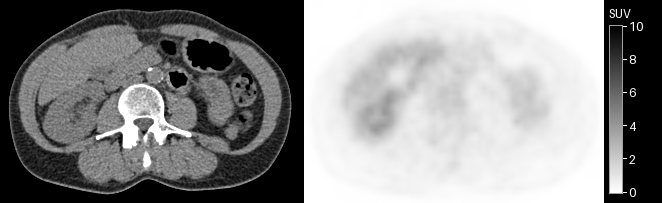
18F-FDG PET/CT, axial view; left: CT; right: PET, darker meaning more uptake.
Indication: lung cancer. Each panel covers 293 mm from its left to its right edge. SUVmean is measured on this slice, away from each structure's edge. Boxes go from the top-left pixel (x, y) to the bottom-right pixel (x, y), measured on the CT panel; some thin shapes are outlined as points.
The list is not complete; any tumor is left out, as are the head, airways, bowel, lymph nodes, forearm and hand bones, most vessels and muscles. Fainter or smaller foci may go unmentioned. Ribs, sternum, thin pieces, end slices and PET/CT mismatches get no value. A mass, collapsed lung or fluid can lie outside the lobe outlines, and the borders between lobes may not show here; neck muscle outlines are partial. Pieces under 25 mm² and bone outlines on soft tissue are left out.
Abdomen.
[{"structure": "gallbladder", "location": "(91, 67) to (106, 76)"}, {"structure": "right kidney", "location": "(43, 82) to (101, 143)", "uptake": "SUVmean about 2.8"}, {"structure": "liver", "location": "(39, 34) to (141, 104)", "uptake": "SUVmean about 2.3"}, {"structure": "pancreas", "location": "(131, 56) to (141, 64)"}, {"structure": "stomach", "location": "(182, 37) to (232, 70) and (166, 44) to (174, 52)", "uptake": "SUVmean about 0.6"}, {"structure": "aorta", "location": "(145, 67) to (162, 83)"}, {"structure": "inferior vena cava", "location": "(122, 74) to (139, 84)"}, {"structure": "left deep back muscles", "location": "(153, 137) to (213, 177)", "uptake": "SUVmean about 0.6"}, {"structure": "right deep back muscles", "location": "(82, 142) to (141, 180)", "uptake": "SUVmean about 0.7"}, {"structure": "left psoas", "location": "(167, 94) to (195, 127)", "uptake": "SUVmean about 0.7"}, {"structure": "right psoas", "location": "(97, 96) to (118, 129)", "uptake": "SUVmean about 0.8"}, {"structure": "vertebrae (parts of two levels)", "location": "outline (133, 85) (155, 88) (161, 96) (164, 120) (190, 135) (185, 137) (170, 132) (159, 143) (159, 134) (148, 130) (154, 123) (153, 117) (137, 116) (132, 121) (136, 132) (130, 133) (130, 146) (123, 146) (123, 134) (119, 131) (96, 138) (99, 133) (125, 124) (125, 117) (119, 110) (119, 99) (123, 91) and (131, 133) to (136, 143) and (144, 154) to (149, 164)", "uptake": "SUVmean about 1.8"}]